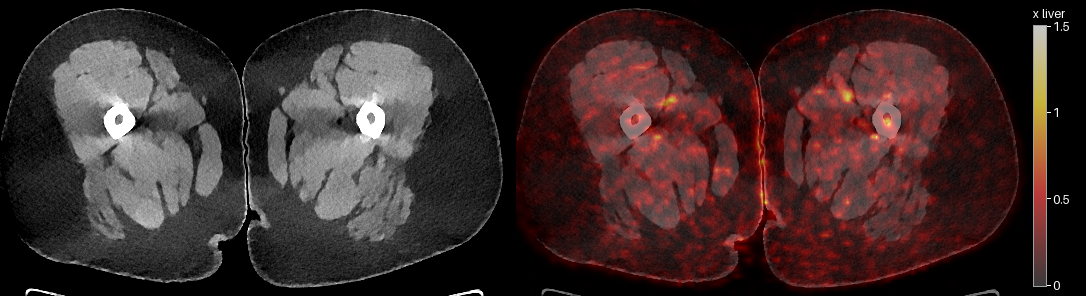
PET/CT with FDG, axial view; CT on the left, PET fused with CT on the right.
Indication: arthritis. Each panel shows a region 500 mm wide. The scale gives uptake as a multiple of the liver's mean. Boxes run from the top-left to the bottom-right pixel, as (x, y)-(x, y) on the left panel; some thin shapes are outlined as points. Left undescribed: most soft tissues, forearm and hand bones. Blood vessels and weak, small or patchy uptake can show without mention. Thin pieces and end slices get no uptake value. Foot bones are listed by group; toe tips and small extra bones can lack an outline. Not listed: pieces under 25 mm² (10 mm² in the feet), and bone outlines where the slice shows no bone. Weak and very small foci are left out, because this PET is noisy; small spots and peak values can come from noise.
The slice passes through the thighs.
Anatomy and uptake:
Left gluteus maximus: (360, 215)-(374, 234)
Left femur: (356, 100)-(384, 137); mean uptake 0.4 times the liver's
Right femur: (104, 100)-(134, 139); mean uptake 0.3 times the liver's